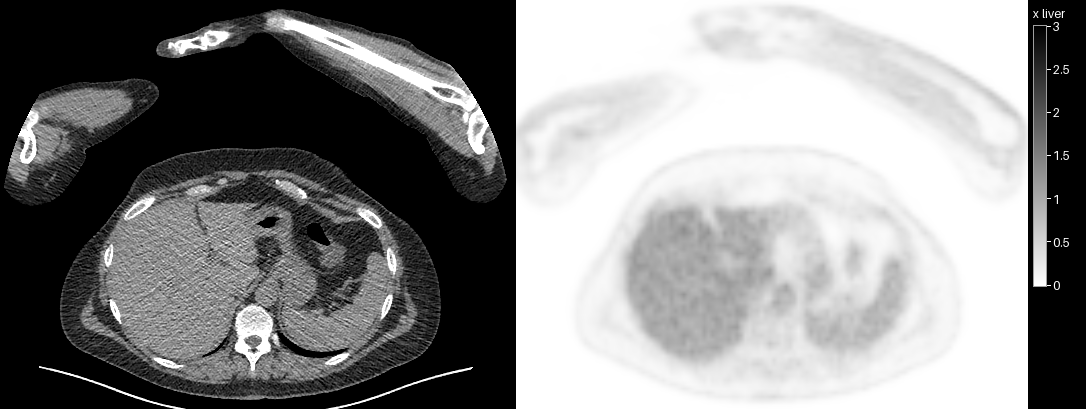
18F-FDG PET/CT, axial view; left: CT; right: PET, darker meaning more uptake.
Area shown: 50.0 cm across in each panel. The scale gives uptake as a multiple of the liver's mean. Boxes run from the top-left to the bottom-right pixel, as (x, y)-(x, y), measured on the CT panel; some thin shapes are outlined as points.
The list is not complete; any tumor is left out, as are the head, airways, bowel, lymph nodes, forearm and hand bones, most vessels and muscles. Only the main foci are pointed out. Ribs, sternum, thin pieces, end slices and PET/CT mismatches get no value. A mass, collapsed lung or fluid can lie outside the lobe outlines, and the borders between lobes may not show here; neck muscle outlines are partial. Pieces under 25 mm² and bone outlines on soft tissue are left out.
Lower chest and upper abdomen.
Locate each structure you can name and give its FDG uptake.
Outlined structures:
Liver: (110, 199)-(260, 357); mean uptake on this slice 1.0 times the whole liver's mean
Lower lobe of the left lung: outline (278, 332) (281, 332) (296, 346) (307, 351) (340, 351) (320, 357) (304, 356) (285, 345)
Spleen: (282, 252)-(386, 350); about 0.8 x liver
Stomach with its contents: (249, 205)-(318, 308); about 0.6 x liver
Aorta: (255, 285)-(277, 307); about 0.8 x liver
IVC: (232, 285)-(240, 294)
Left paraspinal muscles: (257, 353)-(313, 379); about 0.3 x liver
Right paraspinal muscles: (194, 353)-(248, 379); about 0.3 x liver
Left humerus: (466, 106)-(488, 153); about 0.1 x liver
Right humerus: (20, 112)-(37, 163); about 0.1 x liver
Vertebrae (parts of two levels): (235, 306)-(271, 348) and (235, 347)-(268, 371); about 0.5 x liver
Right ribs: (126, 198)-(149, 217) and (104, 244)-(113, 265) and (109, 299)-(119, 320) and (154, 358)-(180, 368)
Left ribs: (357, 209)-(380, 226) and (388, 249)-(396, 271) and (381, 293)-(391, 317) and (326, 353)-(348, 363)